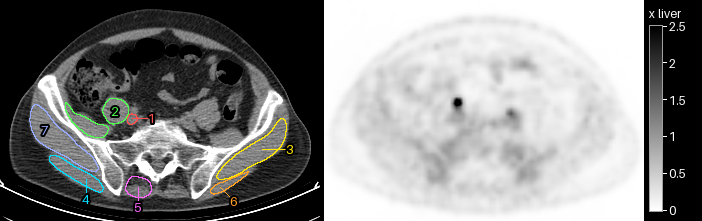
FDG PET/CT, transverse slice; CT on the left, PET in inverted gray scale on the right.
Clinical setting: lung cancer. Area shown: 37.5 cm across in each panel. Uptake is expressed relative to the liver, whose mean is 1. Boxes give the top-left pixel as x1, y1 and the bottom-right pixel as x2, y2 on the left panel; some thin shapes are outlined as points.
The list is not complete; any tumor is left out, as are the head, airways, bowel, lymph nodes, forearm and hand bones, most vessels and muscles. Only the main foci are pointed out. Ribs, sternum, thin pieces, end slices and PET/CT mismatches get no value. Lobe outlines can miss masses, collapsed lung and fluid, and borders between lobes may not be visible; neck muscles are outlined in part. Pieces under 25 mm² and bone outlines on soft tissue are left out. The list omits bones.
Pelvis.
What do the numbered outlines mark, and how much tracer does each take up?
1: right iliac vein
2: right psoas and iliacus, mean uptake 0.4 times the liver's
3: left gluteus medius, mean uptake 0.3 times the liver's
4: right gluteus maximus, mean uptake 0.3 times the liver's
5: right deep back muscles, mean uptake 0.5 times the liver's
6: left gluteus maximus
7: right gluteus medius, mean uptake 0.4 times the liver's
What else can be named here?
Left iliac artery: x1=186 y1=112 x2=191 y2=118
Right iliac artery: x1=131 y1=107 x2=137 y2=113
Left iliac vein: x1=177 y1=117 x2=195 y2=130
Left deep back muscles: x1=161 y1=177 x2=186 y2=198; mean uptake 0.4 times the liver's
Right gluteus minimus: x1=50 y1=115 x2=56 y2=121
Left iliacus: outline 259,99 262,105 254,129 235,142 217,144 214,138 226,130 246,131; mean uptake 0.3 times the liver's
Left psoas: x1=192 y1=100 x2=218 y2=128; mean uptake 0.3 times the liver's
Further areas of uptake in the abdomen or pelvis: x1=130 y1=99 x2=137 y2=106; peak above 2.5 times the liver's mean, the top of the scale.